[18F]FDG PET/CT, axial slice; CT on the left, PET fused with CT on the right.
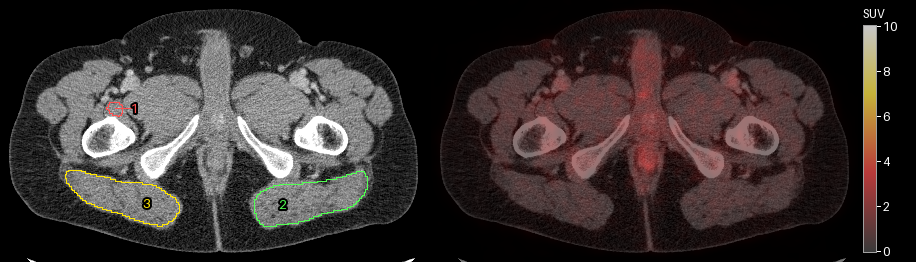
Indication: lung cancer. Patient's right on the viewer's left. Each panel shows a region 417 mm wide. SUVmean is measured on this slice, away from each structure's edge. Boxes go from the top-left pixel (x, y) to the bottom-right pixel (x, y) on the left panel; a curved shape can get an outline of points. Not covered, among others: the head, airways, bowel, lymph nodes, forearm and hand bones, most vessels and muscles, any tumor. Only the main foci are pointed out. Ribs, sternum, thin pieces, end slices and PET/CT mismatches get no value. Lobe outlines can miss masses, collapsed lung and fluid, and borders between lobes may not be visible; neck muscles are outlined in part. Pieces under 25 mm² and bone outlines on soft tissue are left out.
Pelvis.
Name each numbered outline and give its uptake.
1: right iliopsoas
2: left gluteus maximus, SUVmean 0.6
3: right gluteus maximus, SUVmean 0.6
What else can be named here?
Left inferior pubic (ischiopubic) ramus and ischium: outline (237, 116) (262, 144) (292, 156) (292, 167) (287, 175) (279, 178) (269, 172) (262, 157) (243, 138) (237, 126); SUVmean 1.2
Right inferior pubic (ischiopubic) ramus and ischium: outline (196, 114) (198, 123) (195, 129) (168, 159) (162, 172) (156, 178) (146, 175) (140, 156) (148, 150) (170, 144); SUVmean 1.2
Left femur: (295, 116) to (347, 155); SUVmean 1.0
Right femur: (82, 116) to (135, 157); SUVmean 0.9